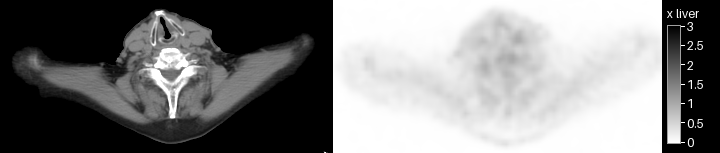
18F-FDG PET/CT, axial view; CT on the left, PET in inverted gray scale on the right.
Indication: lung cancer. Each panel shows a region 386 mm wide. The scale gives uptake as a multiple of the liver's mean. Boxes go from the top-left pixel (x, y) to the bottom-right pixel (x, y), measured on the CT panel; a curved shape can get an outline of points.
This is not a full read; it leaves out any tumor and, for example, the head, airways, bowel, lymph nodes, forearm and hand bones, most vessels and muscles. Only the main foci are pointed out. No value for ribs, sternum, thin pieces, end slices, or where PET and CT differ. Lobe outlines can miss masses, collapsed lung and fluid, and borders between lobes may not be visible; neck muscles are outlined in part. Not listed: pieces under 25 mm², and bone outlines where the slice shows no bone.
Lower neck.
Anatomy and uptake:
- Left deep back muscles (part): (179, 86) to (201, 111); mean uptake 0.6 times the liver's
- Right deep back muscles (part): (139, 84) to (163, 111); mean uptake 0.6 times the liver's
- Cervical vertebrae (parts of three levels): (162, 48) to (178, 54) and (154, 52) to (196, 68) and (144, 63) to (152, 67) and outline (194, 65) (203, 68) (186, 77) (177, 93) (175, 115) (170, 117) (167, 94) (153, 78) (140, 70) (157, 70) (165, 80) (172, 82) (184, 69); mean uptake 0.8 times the liver's